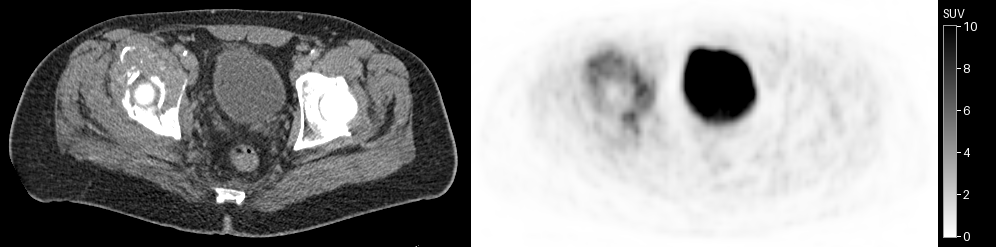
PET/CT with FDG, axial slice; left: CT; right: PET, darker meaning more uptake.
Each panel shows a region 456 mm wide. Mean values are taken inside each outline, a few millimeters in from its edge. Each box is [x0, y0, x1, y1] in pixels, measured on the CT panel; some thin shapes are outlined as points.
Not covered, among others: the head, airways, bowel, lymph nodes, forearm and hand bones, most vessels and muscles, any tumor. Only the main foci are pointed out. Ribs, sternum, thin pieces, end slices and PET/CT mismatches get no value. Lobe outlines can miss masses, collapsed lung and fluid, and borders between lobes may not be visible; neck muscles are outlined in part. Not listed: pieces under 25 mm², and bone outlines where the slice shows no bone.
Pelvic level.
The bladder is at [213, 47, 284, 121], peak above the display maximum of SUV 10. Left external iliac or femoral artery at [309, 48, 320, 58]. The right external iliac or femoral artery is at [173, 45, 185, 55]. Left external iliac or femoral vein at [295, 56, 311, 72]. Right external iliac or femoral vein at [181, 53, 197, 69]. The left gluteus maximus is at outline 402,140 409,144 409,157 390,172 346,182 277,209 266,208 259,202 282,177 310,162 359,154, mean SUV 0.8. The right gluteus maximus is at outline 65,125 179,171 197,184 200,196 186,199 128,172 69,154 60,143 61,129, mean SUV 0.8. The left gluteus medius is at [369, 85, 406, 147], mean SUV 0.9. Right gluteus medius, [58, 56, 96, 128], mean SUV 1.1. Left gluteus minimus, [356, 76, 384, 139], mean SUV 0.9. Right gluteus minimus, outline 99,84 103,92 143,129 126,123 111,124 97,117 84,91 and [100, 54, 108, 70], mean SUV 1.5. The left iliopsoas muscle is at [313, 46, 365, 75], mean SUV 1.0. Right iliopsoas muscle, outline 126,34 148,37 167,48 177,59 177,73 146,49 132,49 124,43 121,38, mean SUV 1.6. Left iliac bone and acetabulum, [293, 73, 349, 149], mean SUV 0.8. Right iliac bone and acetabulum, [126, 66, 186, 138], mean SUV 2.3 outside the focus. Right pelvic bone, [121, 46, 131, 61], no mean, as the focus overlaps it. The sacrum is at [217, 188, 243, 202]. Left femur, [320, 90, 358, 125], mean SUV 0.8. The right femur is at [131, 80, 154, 105].
Increased uptake at the edge of the right pelvic bone covers [116, 50, 183, 134] (SUV up to 7.3 here).